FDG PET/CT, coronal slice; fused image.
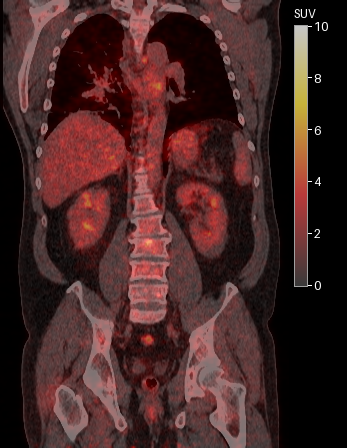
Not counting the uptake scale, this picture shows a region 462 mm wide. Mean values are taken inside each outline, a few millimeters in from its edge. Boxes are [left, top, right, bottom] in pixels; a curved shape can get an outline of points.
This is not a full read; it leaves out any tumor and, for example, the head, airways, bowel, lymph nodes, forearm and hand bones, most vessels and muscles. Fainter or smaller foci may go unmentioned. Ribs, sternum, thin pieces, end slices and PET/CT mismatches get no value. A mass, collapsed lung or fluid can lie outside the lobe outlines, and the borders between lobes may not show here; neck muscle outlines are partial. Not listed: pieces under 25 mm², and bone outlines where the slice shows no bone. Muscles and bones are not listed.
The plane lies in the back part of the trunk.
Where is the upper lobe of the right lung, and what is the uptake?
At [62, 15, 122, 63]; mean SUV 0.8, well below the liver.
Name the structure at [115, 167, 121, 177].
Right adrenal.
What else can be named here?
Lower lobe of the left lung: outline 202,56 219,56 222,60 223,70 229,91 233,97 234,108 236,109 237,123 240,126 225,117 207,117 196,123 188,123 176,128 168,135 165,141 164,160 166,170 164,173 163,144 169,112 171,111 169,101 177,103 185,95 185,69 182,64 190,64 193,60 and [169, 52, 179, 61]; mean SUV 0.5, well below the liver
Upper lobe of the left lung: [148, 13, 218, 63]; mean SUV 0.5, well below the liver
Right kidney: [66, 187, 109, 246]; mean SUV 2.7, similar to the liver
Pancreas: [207, 172, 222, 181]; mean SUV 1.0, well below the liver
Liver: [40, 111, 125, 207]; mean SUV 2.6
Stomach with its contents: [173, 129, 197, 168]; mean SUV 2.9; in or next to it: SUV up to 4.6 here
Lower lobe of the right lung: [51, 52, 120, 111] and [101, 82, 130, 147] and [45, 114, 62, 138]; mean SUV 0.7, well below the liver
Spleen: [232, 131, 251, 185]; mean SUV 1.8, below the liver
Pulmonary artery: [167, 64, 184, 85]; mean SUV 1.6, below the liver
Left kidney: [176, 182, 227, 256]; mean SUV 2.4, similar to the liver
Portal or splenic vein: [204, 171, 208, 175]
Aorta: [146, 107, 166, 186] and [146, 43, 167, 68]; mean SUV 2.0 outside the focus, below the liver
On PET there is increased uptake at [207, 232, 209, 235] and [211, 199, 215, 207], in or next to the left kidney (highest among them: SUV up to 4.7 here). On PET there is increased uptake at [83, 221, 93, 230], [84, 193, 90, 205] and [96, 206, 98, 209], in or next to the right kidney (brightest of these: SUV up to 5.6 here).
A focus of increased uptake lies in the chest, left of the midline, at [148, 81, 161, 95]; SUV up to 5.7 here. There is a focus of increased uptake in the spine (SUV up to 5.1 here), at [144, 240, 153, 246]. There is a focus of increased uptake in the aorta (SUV up to 4.3 here), at [149, 165, 151, 168]. Focal uptake in the chest, left of the midline, at [145, 75, 150, 80]: SUV up to 4.2 here.
There is also increased uptake at [145, 337, 150, 342] (SUV up to 4.9 here), outside the named organs.